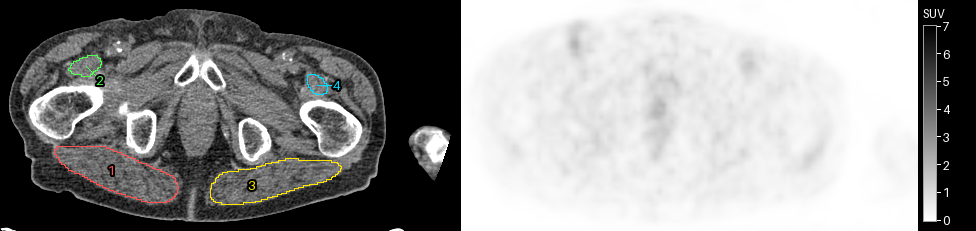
PET/CT with FDG, axial view; CT on the left, PET in inverted gray scale on the right.
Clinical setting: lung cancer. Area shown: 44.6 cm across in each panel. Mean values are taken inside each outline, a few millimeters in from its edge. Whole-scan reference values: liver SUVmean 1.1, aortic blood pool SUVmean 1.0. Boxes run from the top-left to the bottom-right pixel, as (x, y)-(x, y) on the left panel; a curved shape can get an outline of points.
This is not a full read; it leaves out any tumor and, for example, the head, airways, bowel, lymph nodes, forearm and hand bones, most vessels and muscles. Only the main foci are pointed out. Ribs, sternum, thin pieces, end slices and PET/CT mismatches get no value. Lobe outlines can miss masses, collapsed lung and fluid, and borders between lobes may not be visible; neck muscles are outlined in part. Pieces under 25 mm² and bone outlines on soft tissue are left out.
The slice passes through the pelvis.
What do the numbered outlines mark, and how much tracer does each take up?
1: right gluteus maximus, SUVmean 0.5
2: right iliopsoas, SUVmean 0.6
3: left gluteus maximus, SUVmean 0.4
4: left iliopsoas, SUVmean 0.7
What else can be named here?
Right femoral artery: (114, 45)-(120, 50)
Left ischium: (238, 118)-(270, 162); SUVmean 0.7
Left pubic bone: (201, 57)-(224, 93); SUVmean 1.1
Right ischium: (124, 109)-(155, 153); SUVmean 0.8
Right pubic bone: (175, 55)-(198, 87); SUVmean 1.0
Left femur: (299, 100)-(362, 156); SUVmean 0.4
Right femur: (30, 84)-(106, 139); SUVmean 0.4